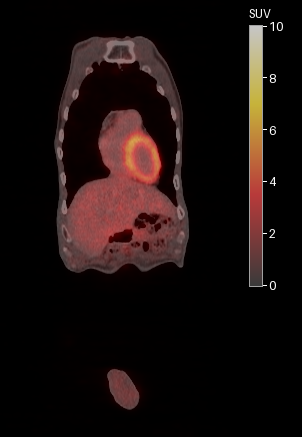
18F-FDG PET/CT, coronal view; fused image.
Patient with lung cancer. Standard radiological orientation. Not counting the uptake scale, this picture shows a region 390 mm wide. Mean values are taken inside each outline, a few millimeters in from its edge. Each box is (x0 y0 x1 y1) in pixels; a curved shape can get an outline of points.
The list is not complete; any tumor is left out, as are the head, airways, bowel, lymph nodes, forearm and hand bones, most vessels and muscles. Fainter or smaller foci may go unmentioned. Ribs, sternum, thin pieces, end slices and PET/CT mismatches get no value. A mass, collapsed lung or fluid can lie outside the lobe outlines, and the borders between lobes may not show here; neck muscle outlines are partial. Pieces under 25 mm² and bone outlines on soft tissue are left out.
The plane lies in the front part of the trunk.
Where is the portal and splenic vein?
At (105 210 111 215).
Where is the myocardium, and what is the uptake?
Outline 141,131 151,135 158,144 161,170 154,181 139,179 127,164 127,141 132,135; SUVmean 5.0.
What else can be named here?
Right lower lobe: (63 152 108 203); SUVmean 0.3
Left upper lobe: (115 64 175 177); SUVmean 0.3
Left ventricle: (134 139 157 179); SUVmean 2.6
Right middle lobe: (63 114 108 172); SUVmean 0.3
Right ventricle: (99 109 142 177); SUVmean 1.8
Liver: (68 174 172 256); SUVmean 2.1
Right upper lobe: (68 64 116 119); SUVmean 0.3
Right ribs: (73 90 78 98) and (64 109 67 119) and (59 129 63 140) and (57 148 62 158) and (61 173 65 183) and (62 201 65 213) and (62 225 69 239)
Left ribs: (146 68 149 72) and (157 86 162 95) and (170 109 175 119) and (176 129 178 140) and (176 152 178 162) and (173 176 178 188) and (178 206 183 218)
Right atrium: (101 118 107 128)
Left lower lobe: (159 174 175 203)
Sternum: (105 41 134 63)